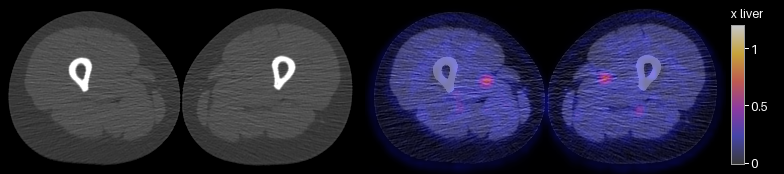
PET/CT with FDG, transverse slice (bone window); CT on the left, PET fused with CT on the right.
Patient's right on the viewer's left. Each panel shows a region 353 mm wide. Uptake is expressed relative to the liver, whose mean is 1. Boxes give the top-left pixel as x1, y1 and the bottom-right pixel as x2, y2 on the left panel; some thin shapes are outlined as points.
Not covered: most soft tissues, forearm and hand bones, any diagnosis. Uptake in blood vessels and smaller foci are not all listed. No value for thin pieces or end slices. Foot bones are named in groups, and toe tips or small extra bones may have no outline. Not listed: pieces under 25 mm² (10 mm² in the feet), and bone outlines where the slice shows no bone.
Thighs.
The left femur is at x1=271 y1=54 x2=295 y2=90, mean uptake 0.2 times the liver's. Right femur, x1=68 y1=56 x2=92 y2=92, mean uptake 0.1 times the liver's.